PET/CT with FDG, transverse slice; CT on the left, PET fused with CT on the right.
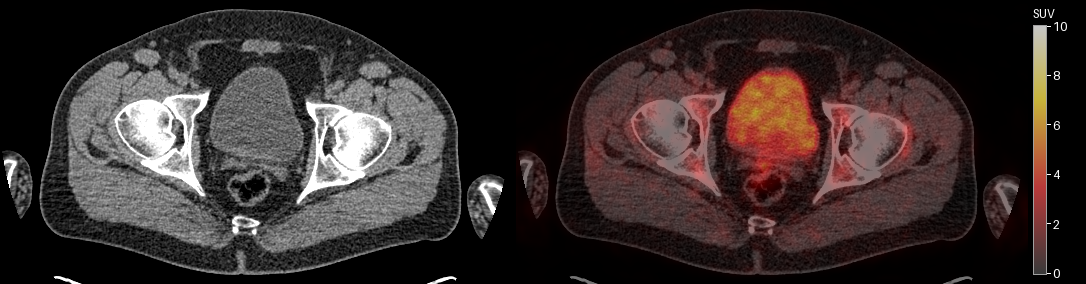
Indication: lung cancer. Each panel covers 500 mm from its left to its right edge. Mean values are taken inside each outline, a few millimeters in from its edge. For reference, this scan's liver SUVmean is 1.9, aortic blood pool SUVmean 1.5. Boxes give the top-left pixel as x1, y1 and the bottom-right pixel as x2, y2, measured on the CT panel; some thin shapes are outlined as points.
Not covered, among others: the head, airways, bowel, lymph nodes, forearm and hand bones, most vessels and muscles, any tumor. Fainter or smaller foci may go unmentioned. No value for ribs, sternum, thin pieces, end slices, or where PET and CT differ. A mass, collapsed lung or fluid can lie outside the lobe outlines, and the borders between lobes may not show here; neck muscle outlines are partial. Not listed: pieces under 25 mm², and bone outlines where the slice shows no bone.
Pelvis.
| Structure | Location | Uptake |
|---|---|---|
| bladder | x1=211 y1=67 x2=302 y2=161 | SUV up to 6.9 here |
| left external iliac or femoral artery | x1=334 y1=80 x2=344 y2=90 | - |
| right external iliac or femoral artery | x1=167 y1=68 x2=177 y2=78 | - |
| left external iliac or femoral vein | x1=324 y1=85 x2=334 y2=98 | - |
| right external iliac or femoral vein | x1=177 y1=73 x2=188 y2=85 | - |
| left gluteus maximus | x1=264 y1=166 x2=436 y2=249 | mean SUV 0.7 |
| right gluteus maximus | x1=74 y1=165 x2=220 y2=245 | mean SUV 0.7 |
| left gluteus medius | x1=400 y1=100 x2=439 y2=172 | mean SUV 0.8 |
| right gluteus medius | x1=69 y1=91 x2=99 y2=164 | mean SUV 1.0 |
| left gluteus minimus | x1=385 y1=99 x2=410 y2=164 | mean SUV 0.9 |
| right gluteus minimus | x1=92 y1=120 x2=116 y2=153 | - |
| left iliopsoas muscle | x1=335 y1=79 x2=373 y2=105 | mean SUV 0.8 |
| right iliopsoas muscle | x1=141 y1=71 x2=171 y2=93 | mean SUV 0.9 |
| left pelvic bone around the acetabulum | x1=300 y1=102 x2=364 y2=198 | mean SUV 1.7 |
| right pelvic bone around the acetabulum | outline 208,91 207,104 194,117 191,134 191,164 200,186 198,192 182,179 155,172 141,162 144,157 163,151 174,136 174,145 183,132 180,120 167,112 161,103 178,94 193,96 | mean SUV 1.6 |
| coccyx or lowest sacrum | x1=232 y1=216 x2=259 y2=233 | - |
| left femur | x1=333 y1=112 x2=391 y2=170 | mean SUV 0.8 |
| right femur | x1=114 y1=99 x2=174 y2=158 | mean SUV 0.8 |